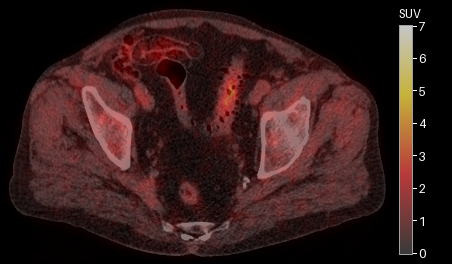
PET/CT with FDG, axial slice; PET fused with CT.
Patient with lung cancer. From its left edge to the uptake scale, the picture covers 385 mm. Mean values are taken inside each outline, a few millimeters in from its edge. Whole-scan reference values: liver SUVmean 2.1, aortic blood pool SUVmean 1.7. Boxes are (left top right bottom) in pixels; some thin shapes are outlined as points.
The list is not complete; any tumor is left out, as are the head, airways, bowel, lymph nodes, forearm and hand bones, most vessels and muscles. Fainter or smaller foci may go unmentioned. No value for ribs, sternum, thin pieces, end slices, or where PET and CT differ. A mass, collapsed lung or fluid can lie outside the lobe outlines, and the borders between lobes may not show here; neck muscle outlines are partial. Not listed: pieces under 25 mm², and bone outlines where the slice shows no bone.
Pelvis.
On this slice:
- Left external iliac artery: (257 80 269 93)
- Right external iliac artery: (133 83 146 96)
- Left external iliac vein: (249 86 262 104)
- Right external iliac vein: (140 93 154 110)
- Left gluteus maximus: (230 170 365 236); SUVmean 0.7
- Right gluteus maximus: (33 159 159 235); SUVmean 0.7
- Left gluteus medius: (312 111 365 178); SUVmean 1.0
- Right gluteus medius: (32 102 82 166); SUVmean 1.0
- Left gluteus minimus: outline 327,102 337,105 328,135 308,166 299,172 290,172; SUVmean 1.2
- Right gluteus minimus: outline 61,90 74,97 83,121 99,142 103,155 90,150 70,129 58,102 58,91; SUVmean 1.0
- Left iliopsoas: (264 73 331 107); SUVmean 1.1
- Right iliopsoas: (70 71 132 115); SUVmean 1.0
- Left ilium and acetabulum: (258 97 309 178); SUVmean 1.1
- Right ilium: (83 86 131 169); SUVmean 1.4
- Sacrum: (177 222 228 239) and (163 222 172 230); SUVmean 0.6